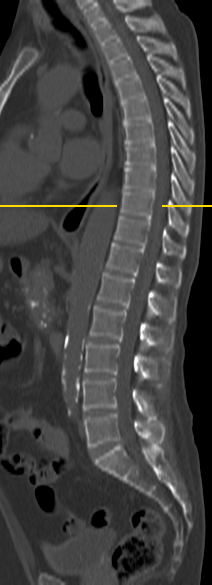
The yellow line on this side view shows where the following axial slice lies.
The slice is at T10.
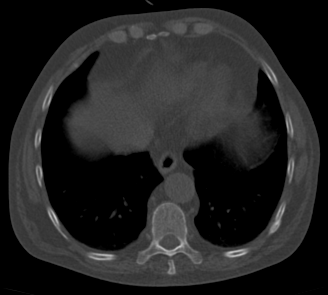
Axial CT, bone window.
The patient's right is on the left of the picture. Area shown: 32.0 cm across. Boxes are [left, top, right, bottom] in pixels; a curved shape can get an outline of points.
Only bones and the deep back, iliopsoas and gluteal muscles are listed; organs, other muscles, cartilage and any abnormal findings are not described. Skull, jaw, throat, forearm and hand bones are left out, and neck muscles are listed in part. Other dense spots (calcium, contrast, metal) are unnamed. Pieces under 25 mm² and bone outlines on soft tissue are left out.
| Structure | Location |
|---|---|
| part of T9 | [168, 260, 174, 274] |
| T10 vertebra | [137, 203, 202, 263] |
| left 6th rib | [262, 63, 278, 86] |
| left 7th rib | [286, 115, 291, 137] |
| left 8th rib | [288, 158, 293, 182] |
| left 9th rib | [268, 203, 284, 236] |
| left 10th rib | [223, 249, 247, 257] |
| right 6th rib | [42, 87, 51, 111] |
| right 7th rib | [35, 129, 41, 148] |
| right 8th rib | [35, 166, 42, 186] |
| right 9th rib | [48, 209, 68, 240] |
| right 10th rib | [89, 253, 116, 259] |
| left deep back muscles | [177, 258, 222, 274] |
| right deep back muscles | [119, 258, 165, 274] |